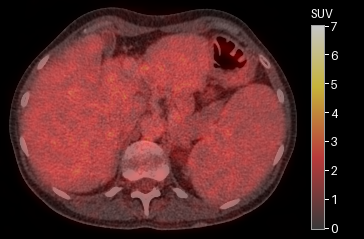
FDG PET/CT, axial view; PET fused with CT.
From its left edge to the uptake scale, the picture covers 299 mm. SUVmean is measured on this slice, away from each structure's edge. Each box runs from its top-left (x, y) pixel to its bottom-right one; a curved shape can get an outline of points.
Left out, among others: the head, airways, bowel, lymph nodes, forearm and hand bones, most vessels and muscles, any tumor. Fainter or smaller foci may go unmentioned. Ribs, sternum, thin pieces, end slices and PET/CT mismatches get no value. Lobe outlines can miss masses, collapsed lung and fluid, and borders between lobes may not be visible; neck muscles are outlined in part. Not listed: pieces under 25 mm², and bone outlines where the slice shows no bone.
The slice passes through the abdomen.
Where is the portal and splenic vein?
At (122, 56) to (140, 78) and (169, 109) to (177, 135).
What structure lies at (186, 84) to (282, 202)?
Spleen, SUVmean 1.9, similar to the liver.
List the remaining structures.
Inferior vena cava: (116, 107) to (138, 129); SUVmean 1.8, similar to the liver
Aorta: (141, 116) to (163, 138); SUVmean 2.1, similar to the liver
Liver: (24, 33) to (145, 192) and (139, 33) to (212, 95); SUVmean 2.1
Right ribs: (38, 56) to (48, 68) and (21, 93) to (28, 106) and (21, 138) to (28, 155) and (106, 187) to (120, 195) and (53, 189) to (69, 198)
Right deep back muscles: (79, 198) to (141, 218); SUVmean 0.7
Left adrenal gland: (169, 132) to (178, 146)
Stomach: (210, 38) to (252, 85); SUVmean 1.4, below the liver
Pancreas: (175, 96) to (209, 141); SUVmean 1.8, similar to the liver
Left ribs: (259, 55) to (269, 68) and (278, 90) to (283, 101) and (273, 146) to (283, 165) and (173, 188) to (186, 197) and (219, 201) to (237, 208)
Right adrenal gland: (116, 133) to (126, 157)
Vertebrae (parts of two levels): (127, 141) to (160, 154) and (122, 164) to (168, 180) and (132, 189) to (158, 214)
Left deep back muscles: (152, 196) to (203, 220); SUVmean 0.7